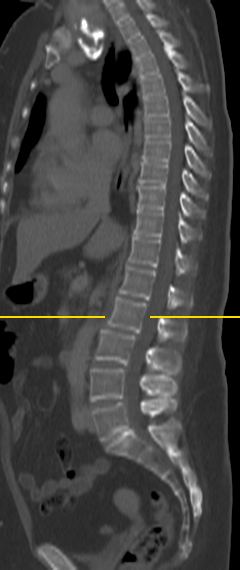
The yellow line on this side view shows where the following axial slice lies.
Level: L2.
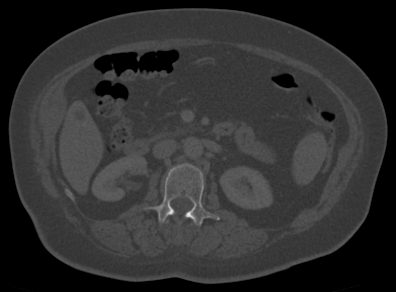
CT, axial slice, bone window.
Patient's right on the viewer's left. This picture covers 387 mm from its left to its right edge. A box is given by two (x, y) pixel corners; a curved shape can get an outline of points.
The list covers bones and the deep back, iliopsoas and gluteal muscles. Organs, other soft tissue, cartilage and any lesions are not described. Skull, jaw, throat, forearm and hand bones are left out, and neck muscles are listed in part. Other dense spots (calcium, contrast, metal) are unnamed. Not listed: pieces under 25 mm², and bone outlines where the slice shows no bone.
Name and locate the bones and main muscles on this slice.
[{"structure": "L2", "location": "(146, 164)-(219, 224)"}, {"structure": "right rib 12", "location": "(65, 189)-(73, 199)"}, {"structure": "left paraspinal muscles", "location": "(186, 220)-(259, 256)"}, {"structure": "right paraspinal muscles", "location": "(99, 217)-(173, 253)"}, {"structure": "left psoas muscle", "location": "(209, 182)-(218, 207)"}, {"structure": "right psoas muscle", "location": "(146, 174)-(158, 201)"}]